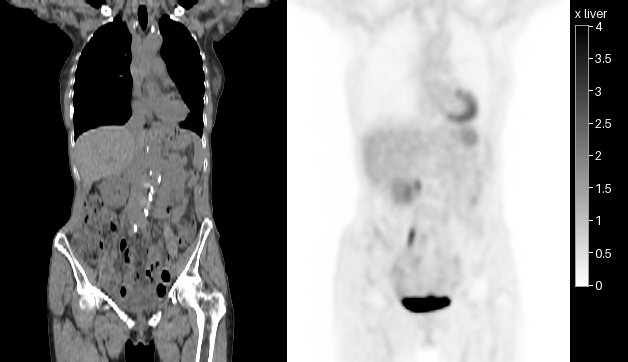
18F-FDG PET/CT, coronal view; CT on the left, PET in inverted gray scale on the right.
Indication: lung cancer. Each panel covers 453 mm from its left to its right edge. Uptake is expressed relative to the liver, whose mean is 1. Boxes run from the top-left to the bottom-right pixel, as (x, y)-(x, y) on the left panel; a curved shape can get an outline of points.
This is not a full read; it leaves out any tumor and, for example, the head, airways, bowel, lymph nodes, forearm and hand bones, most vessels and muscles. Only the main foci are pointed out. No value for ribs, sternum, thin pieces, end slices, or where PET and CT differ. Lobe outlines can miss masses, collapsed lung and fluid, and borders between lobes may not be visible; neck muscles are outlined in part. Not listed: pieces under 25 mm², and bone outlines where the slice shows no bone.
The plane lies in the middle of the trunk.
Structures:
- Urinary bladder: (118, 300)-(161, 311); peak above 4 times the liver's mean, the top of the scale
- Right kidney: (101, 178)-(118, 199); mean uptake 1.5 times the liver's
- Liver: (75, 128)-(145, 189); mean uptake on this slice 1.0 times the whole liver's mean
- Left lower lobe: (182, 109)-(202, 136)
- Right lower lobe: (73, 78)-(131, 136); mean uptake 0.3 times the liver's
- Right middle lobe: (75, 69)-(131, 99); mean uptake 0.2 times the liver's
- Left upper lobe: (159, 16)-(204, 111); mean uptake 0.2 times the liver's
- Right upper lobe: (78, 19)-(131, 71); mean uptake 0.2 times the liver's
- Pancreas: (168, 153)-(180, 168); mean uptake 0.8 times the liver's
- Spleen: (192, 134)-(202, 171); mean uptake 0.6 times the liver's
- Left thyroid lobe: (148, 0)-(151, 11)
- Right thyroid lobe: (132, 0)-(137, 15)
- Myocardium: outline (170, 94) (177, 94) (188, 106) (186, 118) (184, 121) (178, 121) (177, 124) (165, 124) (164, 121) (159, 121) (156, 118) (156, 112) (162, 115) (163, 119) (179, 119) (180, 115) (183, 114) (184, 109); peak uptake 2.4 times the liver's mean
- Left atrium: (147, 94)-(166, 111)
- Right atrium: (131, 87)-(148, 114); mean uptake 0.7 times the liver's
- Left ventricle: (159, 97)-(183, 118); mean uptake 1.1 times the liver's
- Aorta: (146, 128)-(161, 183) and (142, 34)-(161, 61); mean uptake 0.7 times the liver's
- Left common iliac artery: (143, 228)-(149, 236)
- Right common iliac artery: (129, 225)-(135, 236)
- Left iliac vein: (170, 268)-(175, 277)
- Right external iliac or femoral vein: (102, 278)-(105, 286)
- Inferior vena cava: (129, 150)-(144, 196) and (127, 112)-(145, 136); mean uptake 0.7 times the liver's
- Pulmonary artery: (149, 59)-(164, 74); mean uptake 0.7 times the liver's
- Left gluteus medius: (208, 231)-(223, 286); mean uptake 0.3 times the liver's
- Right gluteus medius: (48, 256)-(63, 305); mean uptake 0.3 times the liver's
- Left gluteus minimus: (200, 247)-(212, 289)
- Right gluteus minimus: (62, 256)-(73, 302); mean uptake 0.4 times the liver's
- Left iliopsoas: outline (165, 228) (169, 228) (174, 237) (178, 256) (182, 256) (187, 247) (191, 246) (195, 237) (198, 237) (197, 246) (189, 256) (188, 261) (185, 262) (181, 274) (176, 274) (173, 259) (168, 252) (165, 242) and (192, 315)-(196, 324); mean uptake 0.3 times the liver's
- Right iliopsoas: (75, 256)-(98, 286) and (77, 312)-(92, 330); mean uptake 0.4 times the liver's
- Left ilium and acetabulum: outline (204, 218) (208, 218) (212, 227) (208, 231) (199, 253) (197, 265) (199, 283) (186, 283) (185, 286) (181, 287) (180, 292) (175, 293) (176, 302) (171, 302) (169, 299) (170, 290) (180, 275) (183, 274) (189, 259) (192, 258) (197, 249); mean uptake 0.4 times the liver's
- Left pubic bone: (148, 312)-(160, 327)
- Right ilium, acetabulum and superior pubic ramus: outline (59, 231) (66, 237) (69, 249) (84, 271) (88, 283) (100, 290) (101, 293) (104, 293) (107, 299) (111, 300) (124, 315) (131, 318) (134, 321) (133, 327) (128, 327) (127, 321) (123, 320) (111, 305) (109, 308) (97, 308) (90, 295) (83, 295) (82, 292) (78, 292) (78, 281) (71, 262) (68, 256) (55, 246); mean uptake 0.5 times the liver's
- Left clavicle: (175, 6)-(183, 15)
- Right clavicle: (102, 6)-(110, 15)
- Left femur: (178, 284)-(224, 361); mean uptake 0.3 times the liver's
- Right femur: (80, 293)-(94, 308)
- Right ribs: (105, 19)-(112, 21) and (88, 34)-(91, 40) and (76, 53)-(79, 58) and (72, 66)-(76, 71) and (71, 78)-(74, 83) and (69, 90)-(72, 96) and (70, 106)-(72, 118) and (71, 131)-(73, 146) and (75, 169)-(78, 180)
- Left ribs: (192, 34)-(196, 40) and (200, 53)-(204, 58) and (203, 66)-(206, 74) and (205, 81)-(207, 86) and (203, 97)-(207, 105) and (203, 115)-(206, 127) and (202, 134)-(205, 146) and (204, 159)-(206, 168)
Further areas of uptake in the abdomen or pelvis: (121, 231)-(126, 242); peak uptake 3.0 times the liver's mean.